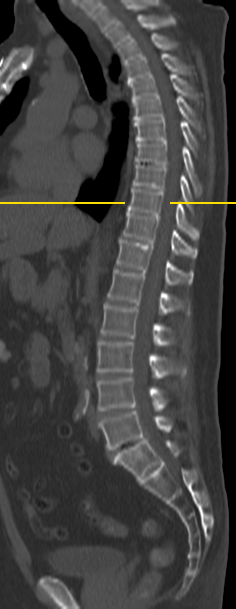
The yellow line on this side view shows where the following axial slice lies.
The line crosses the T10 vertebral body.
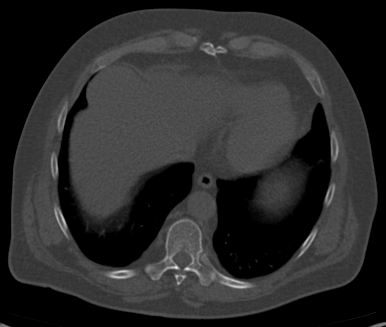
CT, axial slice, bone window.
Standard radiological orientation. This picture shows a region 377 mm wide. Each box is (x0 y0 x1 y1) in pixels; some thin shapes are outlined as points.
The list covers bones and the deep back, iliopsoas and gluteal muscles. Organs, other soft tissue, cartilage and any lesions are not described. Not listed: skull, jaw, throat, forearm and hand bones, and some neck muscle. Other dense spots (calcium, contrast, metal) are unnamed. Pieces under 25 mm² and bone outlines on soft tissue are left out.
On this slice:
- Part of T9: (175 273 185 284)
- T10 vertebra: (149 219 211 284)
- Left 6th rib: (307 73 323 97)
- Left 7th rib: (330 131 337 161)
- Left 8th rib: (324 184 334 206)
- Left 9th rib: (296 230 315 258)
- Left 10th rib: outline 204,254 209,266 216,272 235,281 251,284 251,286 233,287 219,283 211,276 202,261
- Right 6th rib: (93 58 105 70)
- Right 7th rib: (58 102 66 132)
- Right 8th rib: (52 153 57 178)
- Right 9th rib: (55 205 68 238)
- Right 10th rib: (106 270 137 278) and (145 265 152 272)
- Sternum: (201 42 225 54)
- Left deep back muscles: (184 278 235 301)
- Right deep back muscles: (126 276 172 292)